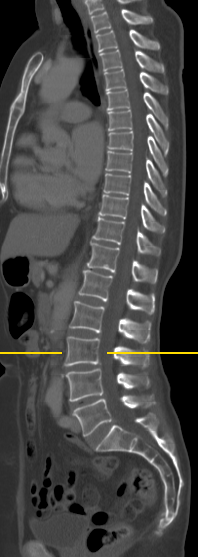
Sagittal CT along the spine; the yellow line, broken over the vertebra, marks the level of the next picture.
The slice is at L3.
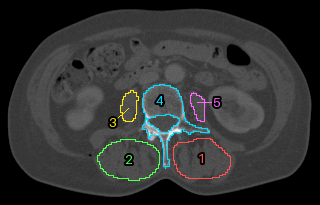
Transverse CT slice, bone window.
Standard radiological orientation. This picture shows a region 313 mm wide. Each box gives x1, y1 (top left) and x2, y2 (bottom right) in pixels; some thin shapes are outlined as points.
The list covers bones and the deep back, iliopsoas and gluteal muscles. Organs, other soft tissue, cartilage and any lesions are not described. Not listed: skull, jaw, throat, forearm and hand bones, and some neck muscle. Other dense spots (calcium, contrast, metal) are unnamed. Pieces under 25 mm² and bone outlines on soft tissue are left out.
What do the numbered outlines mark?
1: left deep back muscles
2: right deep back muscles
3: right psoas
4: L3 vertebra
5: left psoas